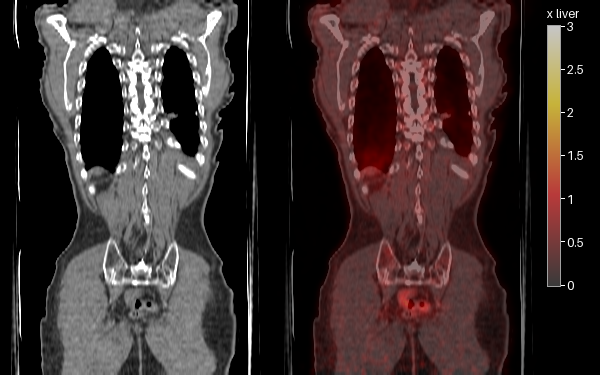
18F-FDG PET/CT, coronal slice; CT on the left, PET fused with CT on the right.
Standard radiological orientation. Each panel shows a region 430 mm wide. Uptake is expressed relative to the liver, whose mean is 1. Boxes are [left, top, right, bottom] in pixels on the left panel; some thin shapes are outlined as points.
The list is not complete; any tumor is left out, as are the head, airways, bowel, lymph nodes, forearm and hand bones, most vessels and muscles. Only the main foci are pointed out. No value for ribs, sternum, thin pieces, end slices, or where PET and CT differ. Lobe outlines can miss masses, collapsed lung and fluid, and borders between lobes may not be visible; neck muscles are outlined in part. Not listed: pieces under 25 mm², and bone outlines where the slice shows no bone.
The plane lies in the back part of the trunk.
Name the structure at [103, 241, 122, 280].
Right ilium, mean uptake 0.5 times the liver's.
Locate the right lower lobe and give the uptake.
At [80, 59, 122, 171]; mean uptake 0.3 times the liver's.
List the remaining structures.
Right gluteus maximus: [59, 244, 129, 374]; mean uptake 0.3 times the liver's
Left upper lobe: [163, 47, 192, 83]; mean uptake 0.2 times the liver's
Right ribs: outline 100,37 105,37 105,43 100,43 99,46 96,46 95,49 92,49 91,52 88,53 88,55 85,55 88,47 91,47 92,44 96,44 97,41 100,40 and [108, 47, 118, 52] and [114, 59, 121, 68] and [79, 62, 85, 74] and [119, 72, 125, 80] and [78, 81, 84, 90] and [122, 87, 127, 96] and [76, 97, 81, 108] and [125, 103, 128, 115] and [75, 116, 79, 127] and [124, 122, 128, 130] and [74, 134, 78, 146] and [122, 144, 127, 149] and [77, 153, 81, 161] and [117, 162, 124, 171] and [81, 169, 85, 177] and [89, 184, 93, 193]
Left ilium: [162, 244, 178, 283]; mean uptake 0.5 times the liver's
Left ribs: [172, 37, 187, 49] and [158, 44, 168, 52] and [188, 53, 195, 65] and [156, 59, 162, 65] and [194, 72, 199, 83] and [155, 72, 160, 80] and [155, 87, 160, 96] and [196, 91, 201, 99] and [157, 103, 162, 111] and [198, 106, 203, 115] and [161, 119, 168, 127] and [200, 122, 206, 130] and [201, 137, 206, 146] and [168, 137, 178, 146] and [197, 153, 203, 165] and [178, 166, 194, 177]
Right scapula: outline 50,16 63,16 63,18 65,19 65,27 67,33 71,37 72,41 87,41 88,37 92,37 93,34 98,34 98,36 95,37 94,43 75,43 73,49 69,53 68,58 66,59 66,99 70,103 70,108 66,108 65,105 64,68 64,62 69,47 66,41 63,40 62,34 59,33 58,30 56,30 53,24 49,24 48,19 50,18; mean uptake 0.3 times the liver's
Left gluteus maximus: [148, 250, 206, 374]; mean uptake 0.2 times the liver's
Vertebrae (parts of 13 levels): [136, 28, 139, 33] and [136, 41, 139, 49] and [151, 44, 157, 52] and [119, 47, 124, 55] and [132, 53, 143, 61] and [121, 59, 156, 74] and [126, 75, 135, 86] and [142, 75, 153, 90] and [128, 87, 136, 105] and [144, 87, 153, 105] and [130, 103, 140, 124] and [144, 106, 157, 124] and [130, 122, 160, 140] and [155, 141, 161, 149] and [130, 144, 136, 149] and [142, 147, 149, 158] and [135, 159, 138, 165] and [144, 166, 149, 177] and [142, 184, 146, 193] and [142, 197, 146, 211] and [144, 216, 148, 224]; mean uptake 0.5 times the liver's
Sacrum: [128, 259, 169, 286] and [112, 262, 127, 283]; mean uptake 0.4 times the liver's
Right deep back muscles: [100, 162, 143, 261] and [117, 22, 134, 58] and [127, 156, 132, 161]; mean uptake 0.3 times the liver's
Left lower lobe: [162, 72, 197, 152]; mean uptake 0.3 times the liver's
Liver: [92, 169, 101, 174]
Left deep back muscles: [147, 150, 188, 261] and [140, 22, 158, 55]; mean uptake 0.3 times the liver's
Left scapula: outline 210,12 220,12 220,18 205,41 205,46 210,56 210,77 209,90 204,96 202,87 208,80 206,74 207,53 202,43 195,43 194,40 188,40 187,36 181,36 181,34 189,34 190,37 201,37 205,33 207,16 210,15; mean uptake 0.3 times the liver's
Right upper lobe: [89, 47, 109, 65]